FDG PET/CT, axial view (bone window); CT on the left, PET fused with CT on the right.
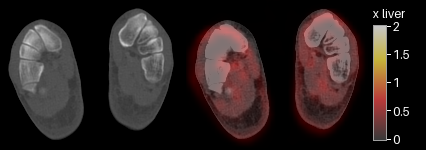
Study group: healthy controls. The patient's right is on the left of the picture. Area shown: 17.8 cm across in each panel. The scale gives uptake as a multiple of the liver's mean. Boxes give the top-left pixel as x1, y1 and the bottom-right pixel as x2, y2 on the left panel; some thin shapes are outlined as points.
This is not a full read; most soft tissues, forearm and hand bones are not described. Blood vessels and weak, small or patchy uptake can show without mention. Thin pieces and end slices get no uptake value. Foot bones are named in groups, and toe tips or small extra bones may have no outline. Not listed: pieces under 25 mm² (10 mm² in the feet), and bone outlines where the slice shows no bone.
Ankle or foot level.
The left tarsal bones are at x1=118 y1=13 x2=164 y2=82, mean uptake 0.1 times the liver's. Right tarsal bones x1=19 y1=24 x2=61 y2=94: mean uptake 0.2 times the liver's.